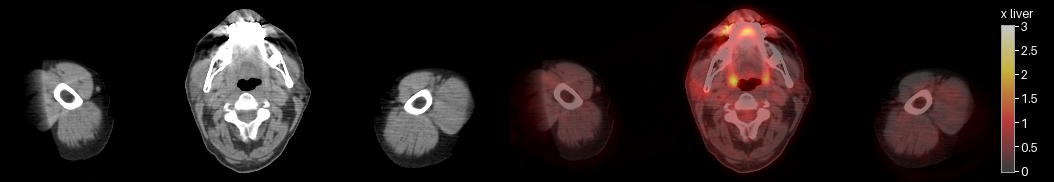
FDG PET/CT, axial view; left: CT; right: fused PET/CT.
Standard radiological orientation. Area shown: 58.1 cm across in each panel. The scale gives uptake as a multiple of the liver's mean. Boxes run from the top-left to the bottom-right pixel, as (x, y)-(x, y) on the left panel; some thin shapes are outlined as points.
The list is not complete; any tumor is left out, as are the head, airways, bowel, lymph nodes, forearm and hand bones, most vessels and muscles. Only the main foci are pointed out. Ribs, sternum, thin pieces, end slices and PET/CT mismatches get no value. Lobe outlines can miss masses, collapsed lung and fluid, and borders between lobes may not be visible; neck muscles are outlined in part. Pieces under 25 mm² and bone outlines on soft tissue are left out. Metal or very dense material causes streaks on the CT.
Level of the upper cervical spine.
Left humerus (405, 90)-(431, 114): mean uptake 0.4 times the liver's. The right humerus is at (55, 84)-(82, 109), mean uptake 0.3 times the liver's. Cervical vertebrae (parts of two levels) at (236, 93)-(255, 109) and (263, 101)-(268, 106) and (224, 103)-(231, 111) and (259, 109)-(268, 114) and (225, 112)-(234, 120) and (228, 113)-(267, 140).
There is a focus of increased uptake at the level of the upper neck, right of the midline, in front of the spine (peak uptake 2.3 times the liver's mean), at (229, 74)-(238, 86). A focus of increased uptake lies at the level of the upper neck, over 4 cm in front of the spine, near the midline, at (240, 27)-(253, 35); peak uptake 1.9 times the liver's mean. A focus of increased uptake lies at the level of the upper neck, over 4 cm in front of the spine, at (221, 24)-(231, 36); peak uptake 1.8 times the liver's mean. There is a focus of increased uptake at the level of the upper neck, left of the midline, in front of the spine (peak uptake 1.7 times the liver's mean), at (262, 73)-(269, 82).